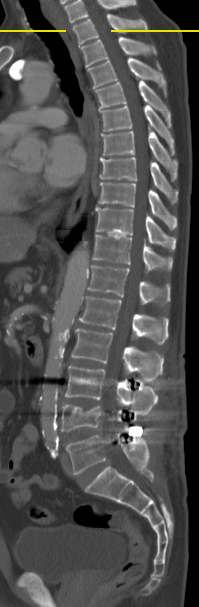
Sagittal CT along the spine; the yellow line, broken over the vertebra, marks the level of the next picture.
The slice is at T2.
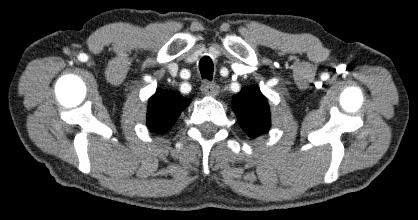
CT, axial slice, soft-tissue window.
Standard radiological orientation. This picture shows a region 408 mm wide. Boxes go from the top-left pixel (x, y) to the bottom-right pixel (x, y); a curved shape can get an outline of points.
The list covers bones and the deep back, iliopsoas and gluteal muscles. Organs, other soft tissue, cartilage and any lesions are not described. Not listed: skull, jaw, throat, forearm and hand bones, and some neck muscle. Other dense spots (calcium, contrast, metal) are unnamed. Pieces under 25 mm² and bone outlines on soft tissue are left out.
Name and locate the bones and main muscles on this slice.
[{"structure": "T2 vertebra", "location": "(189, 97) to (226, 124) and (189, 131) to (225, 172)"}, {"structure": "part of T3", "location": "(227, 140) to (239, 152) and (217, 130) to (226, 136) and (177, 142) to (182, 149) and (190, 128) to (199, 133)"}, {"structure": "left 1st rib", "location": "(260, 80) to (279, 103)"}, {"structure": "left 2nd rib", "location": "(269, 130) to (282, 144)"}, {"structure": "left 3rd rib", "location": "(241, 140) to (249, 153)"}, {"structure": "right 1st rib", "location": "(140, 80) to (156, 99)"}, {"structure": "right 2nd rib", "location": "(135, 124) to (149, 141)"}, {"structure": "left clavicle", "location": "(224, 37) to (258, 64)"}, {"structure": "right clavicle", "location": "(155, 34) to (193, 63)"}, {"structure": "left humerus", "location": "(335, 84) to (364, 114)"}, {"structure": "right humerus", "location": "(54, 72) to (86, 109)"}, {"structure": "left scapula", "location": "outline (334, 106) (348, 115) (360, 114) (362, 123) (340, 136) (343, 156) (336, 178) (326, 181) (331, 148) (328, 145) (304, 147) (309, 142) (309, 132) (329, 120)"}, {"structure": "right scapula", "location": "outline (87, 100) (91, 113) (108, 125) (112, 134) (111, 139) (96, 134) (89, 137) (86, 149) (89, 170) (85, 172) (79, 168) (74, 147) (79, 128) (65, 121) (60, 109) (74, 109)"}, {"structure": "left deep back muscles", "location": "(210, 145) to (239, 172)"}, {"structure": "right deep back muscles", "location": "(172, 142) to (200, 170)"}]